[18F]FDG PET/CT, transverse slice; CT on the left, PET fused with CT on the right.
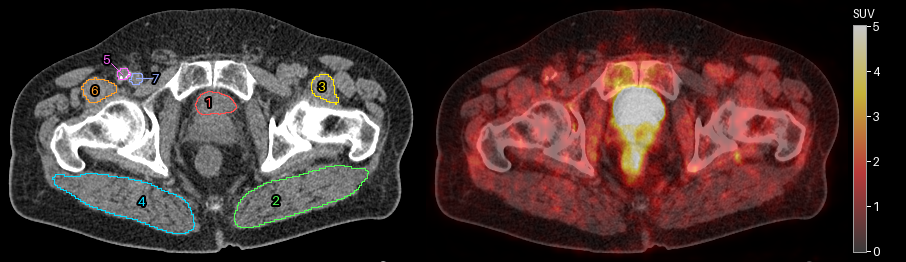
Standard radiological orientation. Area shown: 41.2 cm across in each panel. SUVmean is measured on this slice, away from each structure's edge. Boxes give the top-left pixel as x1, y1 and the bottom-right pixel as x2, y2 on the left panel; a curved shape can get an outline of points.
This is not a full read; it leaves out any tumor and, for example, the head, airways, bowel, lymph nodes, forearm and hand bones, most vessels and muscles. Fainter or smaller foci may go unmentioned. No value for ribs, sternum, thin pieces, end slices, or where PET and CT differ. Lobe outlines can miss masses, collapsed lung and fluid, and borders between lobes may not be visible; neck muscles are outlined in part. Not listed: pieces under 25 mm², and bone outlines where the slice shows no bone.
Pelvic level.
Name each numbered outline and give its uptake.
1: urinary bladder, peak over SUV 5, where the scale ends
2: left gluteus maximus, SUVmean about 0.9
3: left iliopsoas, SUVmean about 1.3
4: right gluteus maximus, SUVmean about 0.9
5: right femoral artery
6: right iliopsoas, SUVmean about 1.2
7: right femoral vein
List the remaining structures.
Left femoral artery: x1=295 y1=66 x2=304 y2=76
Left femoral vein: x1=277 y1=65 x2=291 y2=82
Left acetabulum and ischium: x1=262 y1=119 x2=310 y2=172; SUVmean about 1.1
Left pubic bone: x1=214 y1=60 x2=254 y2=99; SUVmean about 1.8
Right acetabulum and ischium: outline 152,96 151,110 159,126 159,156 167,168 167,175 154,172 118,153 120,148 151,129 152,120 143,103; SUVmean about 1.1
Right pubic bone: x1=166 y1=62 x2=211 y2=99; SUVmean about 2.5
Coccyx or lowest sacrum: x1=212 y1=202 x2=219 y2=209
Left femur: x1=285 y1=100 x2=379 y2=160; SUVmean about 1.1
Right femur: x1=50 y1=99 x2=145 y2=171; SUVmean about 0.9
Increased uptake in or close to the urinary bladder lies at x1=187 y1=86 x2=237 y2=144; peak over SUV 5, where the scale ends.
There is increased uptake at x1=206 y1=147 x2=213 y2=168 (peak over SUV 5, where the scale ends).